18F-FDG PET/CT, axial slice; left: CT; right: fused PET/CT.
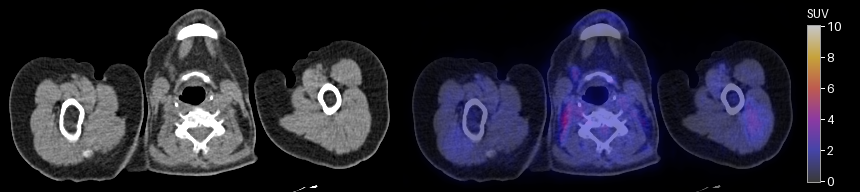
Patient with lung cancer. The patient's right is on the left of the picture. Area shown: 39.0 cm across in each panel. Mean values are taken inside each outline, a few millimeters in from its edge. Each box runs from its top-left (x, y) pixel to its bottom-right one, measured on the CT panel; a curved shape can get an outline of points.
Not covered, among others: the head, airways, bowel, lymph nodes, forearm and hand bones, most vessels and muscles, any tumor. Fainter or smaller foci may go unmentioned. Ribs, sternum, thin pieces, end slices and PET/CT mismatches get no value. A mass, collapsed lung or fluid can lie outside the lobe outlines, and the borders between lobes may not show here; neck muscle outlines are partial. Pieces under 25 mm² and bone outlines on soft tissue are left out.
Level of the middle cervical spine.
Outlined structures:
Left deep back muscles (part): (211, 145) to (217, 152)
Left humerus: (318, 84) to (341, 114); SUVmean 1.3
Right humerus: (59, 99) to (84, 142); SUVmean 1.2
Cervical vertebra: (176, 110) to (223, 153); SUVmean 1.9
There is a focus of increased uptake at the level of the middle of the neck, right of the midline, beside the spine (peak SUV 4.3 in this picture), at (160, 114) to (163, 124).